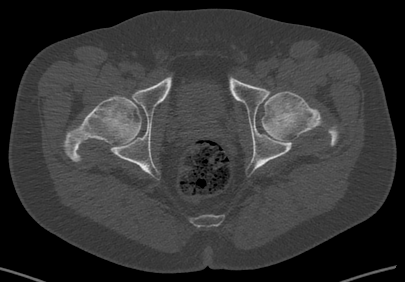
Transverse CT slice, bone window.
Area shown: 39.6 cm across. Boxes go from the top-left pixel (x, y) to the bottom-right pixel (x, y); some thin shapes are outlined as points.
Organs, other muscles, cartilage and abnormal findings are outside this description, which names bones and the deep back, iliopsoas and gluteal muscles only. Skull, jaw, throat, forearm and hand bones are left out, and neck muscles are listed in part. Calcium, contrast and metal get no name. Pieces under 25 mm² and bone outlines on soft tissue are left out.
Pelvic level.
Structures:
- Left hip bone around the acetabulum: outline (231, 76) (241, 83) (270, 92) (267, 102) (265, 100) (257, 106) (256, 126) (260, 132) (281, 136) (291, 143) (285, 154) (272, 158) (250, 175) (246, 174) (252, 157) (248, 113) (229, 89)
- Right hip bone around the acetabulum: outline (168, 76) (171, 76) (170, 89) (154, 110) (151, 123) (151, 160) (159, 173) (155, 178) (115, 155) (111, 147) (133, 138) (140, 127) (139, 132) (143, 131) (145, 110) (132, 95)
- Sacrum: (191, 213) to (224, 226)
- Left femur: (261, 91) to (340, 146)
- Right femur: (63, 95) to (141, 162)
- Left gluteus maximus: (228, 152) to (353, 245)
- Right gluteus maximus: (52, 163) to (184, 249)
- Right gluteus medius: (48, 121) to (60, 143)
- Left iliopsoas: (275, 59) to (316, 97)
- Right iliopsoas: (94, 64) to (124, 89)